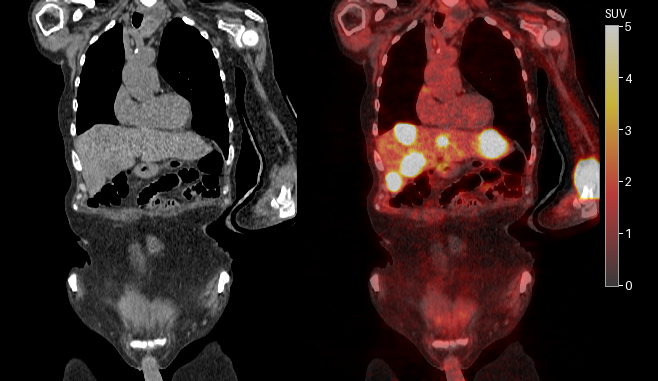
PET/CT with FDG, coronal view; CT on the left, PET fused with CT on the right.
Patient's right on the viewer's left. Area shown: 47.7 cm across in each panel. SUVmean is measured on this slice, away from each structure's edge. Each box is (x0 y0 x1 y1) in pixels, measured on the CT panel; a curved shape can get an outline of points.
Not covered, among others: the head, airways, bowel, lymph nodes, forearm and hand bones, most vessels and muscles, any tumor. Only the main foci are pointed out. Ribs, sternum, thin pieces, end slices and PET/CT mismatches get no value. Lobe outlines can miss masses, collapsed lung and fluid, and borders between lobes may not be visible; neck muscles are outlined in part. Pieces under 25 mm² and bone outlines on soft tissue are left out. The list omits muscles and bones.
The plane lies in the front part of the trunk.
[{"structure": "gallbladder", "location": "(107 169 119 177)"}, {"structure": "liver", "location": "(76 124 203 196)", "uptake": "SUVmean 3.5 outside the foci"}, {"structure": "left lower lobe", "location": "outline 204,133 227,135 228,149 226,155 221,145 218,144 214,138"}, {"structure": "right middle lobe", "location": "(76 90 117 132)", "uptake": "SUVmean 0.4"}, {"structure": "left upper lobe", "location": "(157 19 228 134)", "uptake": "SUVmean 0.3"}, {"structure": "right upper lobe", "location": "(77 24 123 98)", "uptake": "SUVmean 0.3"}, {"structure": "stomach", "location": "(138 160 182 177) and (199 145 208 157)", "uptake": "SUVmean 1.7; within 1 cm of its outline or inside it: peak above SUV 5, the top of the scale"}, {"structure": "left thyroid lobe", "location": "(140 17 146 33)"}, {"structure": "myocardium", "location": "outline 165,92 177,92 189,99 192,117 182,129 174,130 161,127 150,112 149,105 155,102 155,96", "uptake": "SUVmean 1.0"}, {"structure": "right atrium", "location": "(113 86 137 123)", "uptake": "SUVmean 1.6"}, {"structure": "left ventricle", "location": "(160 98 187 125) and (151 99 154 104)", "uptake": "SUVmean 1.3"}, {"structure": "right ventricle", "location": "(130 105 160 129)", "uptake": "SUVmean 1.3"}, {"structure": "aorta", "location": "(122 49 154 102)", "uptake": "SUVmean 1.4"}, {"structure": "pulmonary artery", "location": "(143 68 157 89)", "uptake": "SUVmean 1.5"}]
There is a focus of increased uptake in the liver (peak above SUV 5, the top of the scale), at (98 152 122 175). An area of increased uptake lies in the left arm or shoulder, covering (272 160 297 198); peak above SUV 5, the top of the scale. Focal uptake in the liver, at (92 124 112 144): peak above SUV 5, the top of the scale. Focal uptake in the liver, at (83 173 98 190): peak above SUV 5, the top of the scale. There is a focus of increased uptake in the liver (peak above SUV 5, the top of the scale), at (135 137 145 145).